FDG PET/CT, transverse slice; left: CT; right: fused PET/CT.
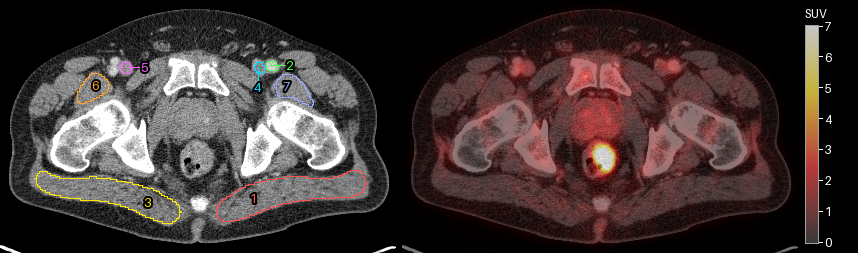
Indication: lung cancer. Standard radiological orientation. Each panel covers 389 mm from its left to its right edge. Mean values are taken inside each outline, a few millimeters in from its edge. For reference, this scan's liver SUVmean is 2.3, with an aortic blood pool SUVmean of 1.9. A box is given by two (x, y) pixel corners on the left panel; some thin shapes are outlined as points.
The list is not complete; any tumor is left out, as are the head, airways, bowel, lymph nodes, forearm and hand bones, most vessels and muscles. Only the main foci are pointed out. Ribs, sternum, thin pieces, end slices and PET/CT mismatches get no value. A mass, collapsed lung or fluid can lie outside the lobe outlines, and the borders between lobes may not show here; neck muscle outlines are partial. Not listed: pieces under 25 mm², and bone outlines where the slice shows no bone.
Pelvis.
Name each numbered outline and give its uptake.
1: left gluteus maximus, SUVmean about 0.5
2: left femoral artery
3: right gluteus maximus, SUVmean about 0.6
4: left femoral vein
5: right femoral vein
6: right iliopsoas, SUVmean about 0.7
7: left iliopsoas, SUVmean about 0.6
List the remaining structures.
Left ischium: (242, 125)-(279, 175); SUVmean about 1.0
Left pubic bone: (197, 62)-(229, 95); SUVmean about 1.7
Right acetabulum and ischium: (113, 121)-(153, 172); SUVmean about 1.2
Right pubic bone: (163, 59)-(193, 95); SUVmean about 2.1
Coccyx or lowest sacrum: (191, 197)-(207, 209)
Left femur: (266, 101)-(344, 169); SUVmean about 0.6
Right femur: (50, 99)-(130, 171); SUVmean about 0.5
Further areas of uptake in the abdomen or pelvis: (190, 144)-(212, 172); peak over SUV 7, where the scale ends.